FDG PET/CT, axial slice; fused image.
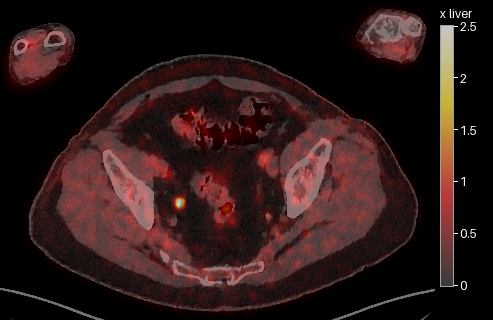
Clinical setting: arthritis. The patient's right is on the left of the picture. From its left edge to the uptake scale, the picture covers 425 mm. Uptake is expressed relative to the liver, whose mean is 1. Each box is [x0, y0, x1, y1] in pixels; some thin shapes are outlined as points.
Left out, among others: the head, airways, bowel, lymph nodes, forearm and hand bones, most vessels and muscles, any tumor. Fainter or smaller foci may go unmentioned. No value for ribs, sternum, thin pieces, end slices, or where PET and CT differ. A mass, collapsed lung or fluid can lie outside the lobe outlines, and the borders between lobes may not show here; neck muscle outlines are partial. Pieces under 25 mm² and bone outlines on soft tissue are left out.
Pelvis.
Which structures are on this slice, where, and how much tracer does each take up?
On this slice:
- Left external iliac artery: [266, 146, 276, 161]
- Right external iliac artery: [151, 155, 158, 166]
- Left external iliac vein: [266, 160, 276, 175]
- Right external iliac vein: [154, 159, 167, 175]
- Left gluteus maximus: outline 377,207 366,231 350,242 314,258 284,277 270,280 263,275 266,267 307,233 329,226 345,216; mean uptake 0.3 times the liver's
- Right gluteus maximus: outline 71,222 101,230 144,253 167,267 175,275 175,282 159,282 105,257 77,237; mean uptake 0.3 times the liver's
- Left gluteus medius: [305, 146, 379, 226]; mean uptake 0.3 times the liver's
- Right gluteus medius: [62, 161, 138, 238]; mean uptake 0.4 times the liver's
- Left gluteus minimus: outline 339,142 346,146 341,175 327,200 313,209 330,172 334,147; mean uptake 0.4 times the liver's
- Right gluteus minimus: outline 88,153 98,156 108,185 127,206 130,217 109,205 94,188 86,165; mean uptake 0.4 times the liver's
- Left iliopsoas: outline 317,119 333,122 336,131 317,138 289,168 280,168 280,156 286,144; mean uptake 0.3 times the liver's
- Right iliopsoas: [99, 135, 153, 181]; mean uptake 0.3 times the liver's
- Left ilium: [284, 138, 331, 217]; mean uptake 0.4 times the liver's
- Right ilium: [102, 149, 153, 228]; mean uptake 0.5 times the liver's
- Sacrum: [172, 261, 263, 285]; mean uptake 0.4 times the liver's